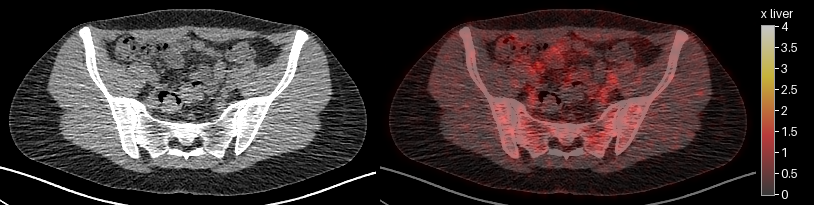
FDG PET/CT, axial slice; left: CT; right: fused PET/CT.
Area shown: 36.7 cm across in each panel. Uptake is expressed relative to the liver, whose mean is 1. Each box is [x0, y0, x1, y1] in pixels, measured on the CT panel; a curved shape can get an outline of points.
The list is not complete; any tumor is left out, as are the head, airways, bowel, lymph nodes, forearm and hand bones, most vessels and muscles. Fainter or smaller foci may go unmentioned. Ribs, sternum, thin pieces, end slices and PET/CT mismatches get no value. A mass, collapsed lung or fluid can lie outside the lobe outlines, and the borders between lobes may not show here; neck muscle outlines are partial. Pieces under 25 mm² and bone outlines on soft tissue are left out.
Pelvis.
Right iliac artery: [143, 63, 150, 70]. Left iliac vein at [224, 77, 234, 91]. The right iliac vein is at [146, 69, 157, 83]. Left paraspinal muscles: [192, 155, 216, 168]. Right paraspinal muscles, [154, 154, 182, 167], about 0.3 x liver. The left gluteus maximus is at outline 309,118 316,120 317,126 313,136 304,143 243,167 231,168 231,164 247,154 258,141 282,134, about 0.3 x liver. The right gluteus maximus is at outline 63,114 76,115 91,131 113,141 140,168 115,162 74,139 61,125, about 0.3 x liver. Left gluteus medius [261, 51, 327, 133]: about 0.4 x liver. Right gluteus medius outline 64,49 70,52 80,82 113,120 116,127 113,134 101,133 86,117 61,105 51,93 52,67: about 0.4 x liver. The left gluteus minimus is at outline 305,44 310,46 307,70 300,82 285,93 297,73 298,61. Right gluteus minimus, outline 75,41 79,41 82,46 83,65 100,96 89,90 75,71, about 0.3 x liver. Left iliopsoas muscle, [231, 40, 293, 96], about 0.5 x liver. The right iliopsoas muscle is at [97, 47, 145, 96], about 0.4 x liver. Left iliac bone, outline 297,31 305,32 308,37 300,47 293,77 271,101 250,145 235,154 235,123 241,101 263,97 274,90 291,63, about 0.8 x liver. The right iliac bone is at outline 83,27 90,29 97,73 106,88 117,97 131,98 136,117 137,159 123,150 111,106 87,70 86,51 78,33, about 0.8 x liver. Sacrum [132, 100, 240, 159]: about 0.9 x liver.